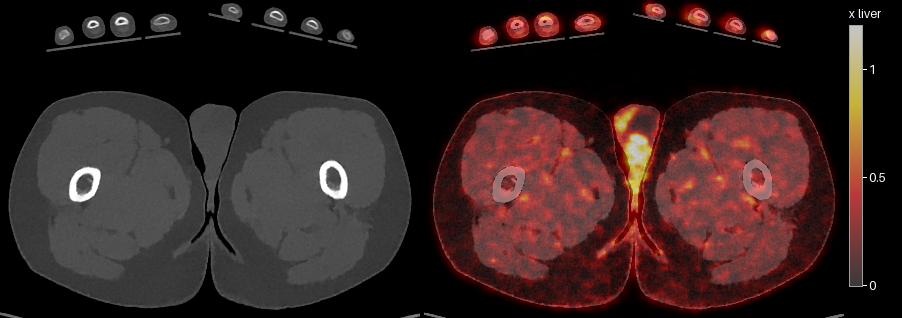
[18F]FDG PET/CT, axial view (bone window); left: CT; right: fused PET/CT.
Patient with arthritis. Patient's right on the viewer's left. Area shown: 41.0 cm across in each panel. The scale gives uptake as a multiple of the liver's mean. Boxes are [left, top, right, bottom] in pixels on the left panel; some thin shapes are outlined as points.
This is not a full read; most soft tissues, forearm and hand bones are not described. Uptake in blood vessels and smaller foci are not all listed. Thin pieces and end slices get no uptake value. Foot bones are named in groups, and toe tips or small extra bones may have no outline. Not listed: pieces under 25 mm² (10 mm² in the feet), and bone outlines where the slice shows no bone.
Thigh level.
| Structure | Location | Uptake |
|---|---|---|
| left gluteus maximus | [307, 216, 362, 277] | about 0.2 x liver |
| right gluteus maximus | [55, 219, 115, 274] | about 0.2 x liver |
| left femur | [319, 158, 348, 199] | about 0.2 x liver |
| right femur | [68, 166, 101, 202] | about 0.2 x liver |
An area of increased uptake lies between the thighs, covering [202, 134, 226, 192]; peak above the display maximum of 1.2 x liver.